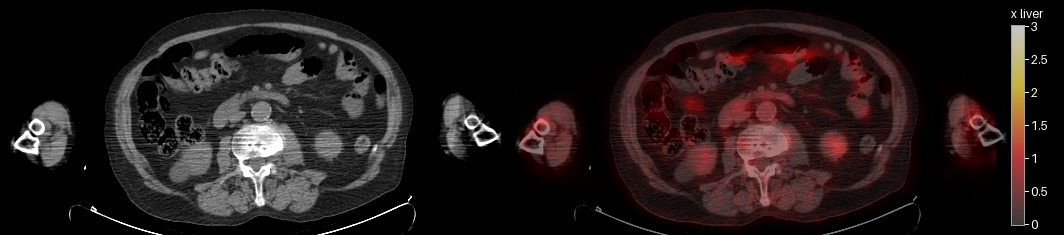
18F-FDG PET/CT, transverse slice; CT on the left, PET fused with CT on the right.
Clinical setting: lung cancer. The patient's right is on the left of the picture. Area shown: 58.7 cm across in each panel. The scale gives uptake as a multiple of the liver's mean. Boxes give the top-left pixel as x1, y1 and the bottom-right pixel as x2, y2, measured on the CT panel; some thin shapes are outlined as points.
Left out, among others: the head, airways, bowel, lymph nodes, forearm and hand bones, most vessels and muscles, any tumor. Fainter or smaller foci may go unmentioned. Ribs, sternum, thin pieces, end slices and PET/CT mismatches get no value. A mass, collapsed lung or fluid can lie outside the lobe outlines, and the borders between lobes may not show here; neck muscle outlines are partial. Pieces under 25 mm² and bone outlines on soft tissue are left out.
Abdominal level.
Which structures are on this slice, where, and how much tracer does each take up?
| Structure | Location | Uptake |
|---|---|---|
| left kidney | x1=314 y1=131 x2=341 y2=158 | mean uptake 0.8 times the liver's |
| right kidney | x1=177 y1=143 x2=212 y2=179 | - |
| pancreas | x1=241 y1=91 x2=252 y2=98 | - |
| aorta | x1=250 y1=102 x2=271 y2=121 | mean uptake 0.6 times the liver's |
| inferior vena cava | x1=230 y1=112 x2=244 y2=121 | - |
| left deep back muscles | x1=265 y1=174 x2=314 y2=209 | mean uptake 0.3 times the liver's |
| right deep back muscles | x1=200 y1=181 x2=254 y2=213 | mean uptake 0.3 times the liver's |
| left psoas | x1=283 y1=128 x2=301 y2=164 | mean uptake 0.2 times the liver's |
| right psoas | x1=217 y1=138 x2=230 y2=170 | mean uptake 0.3 times the liver's |
| vertebra | x1=226 y1=126 x2=281 y2=205 | mean uptake 0.5 times the liver's |